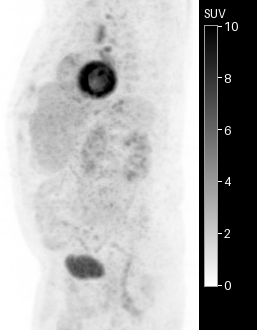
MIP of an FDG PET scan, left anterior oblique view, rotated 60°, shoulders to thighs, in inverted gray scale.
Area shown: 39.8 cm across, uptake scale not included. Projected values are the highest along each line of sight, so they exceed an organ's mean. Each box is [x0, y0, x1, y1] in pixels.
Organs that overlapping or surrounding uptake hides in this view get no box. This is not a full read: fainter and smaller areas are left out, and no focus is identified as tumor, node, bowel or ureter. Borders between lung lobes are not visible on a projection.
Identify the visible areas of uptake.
Heart, [54, 52, 120, 105], peak over SUV 10, where the scale ends. Liver, [23, 79, 112, 177], projected value about SUV 2.5. Right kidney [73, 119, 110, 180]: peak SUV 4.4 in this picture. Left kidney [114, 125, 152, 186]: peak SUV 4.6 in this picture. The urinary bladder is at [63, 253, 109, 282], peak SUV 7.5 in this picture.
There is a focus of increased uptake in the chest, right of the midline (peak SUV 5.5 in this picture), at [92, 23, 107, 45]. There is a focus of increased uptake in the chest, left of the midline (peak SUV 4.8 in this picture), at [96, 49, 113, 59]. There is a focus of increased uptake in the chest, right of the midline (peak SUV 4.0 in this picture), at [105, 14, 113, 20]. Focal uptake in the chest, near the midline, at [107, 38, 116, 45]: peak SUV 3.3 in this picture.